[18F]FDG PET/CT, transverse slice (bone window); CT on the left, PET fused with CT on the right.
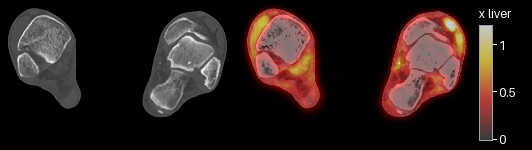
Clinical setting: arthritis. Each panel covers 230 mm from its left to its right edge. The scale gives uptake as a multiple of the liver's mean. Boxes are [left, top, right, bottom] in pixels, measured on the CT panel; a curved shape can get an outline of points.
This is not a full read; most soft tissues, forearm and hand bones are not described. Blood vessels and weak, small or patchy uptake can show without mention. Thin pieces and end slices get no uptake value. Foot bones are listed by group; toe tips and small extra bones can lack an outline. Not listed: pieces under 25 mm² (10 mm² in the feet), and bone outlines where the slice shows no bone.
Ankle or foot level.
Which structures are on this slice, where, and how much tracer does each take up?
| Structure | Location | Uptake |
|---|---|---|
| left fibula | [200, 55, 220, 88] | mean uptake 0.1 times the liver's |
| right fibula | [17, 54, 39, 77] | mean uptake 0.1 times the liver's |
| left tibia | [164, 18, 209, 45] | mean uptake 0.1 times the liver's |
| right tibia | [17, 15, 71, 63] | mean uptake 0.1 times the liver's |
| left tarsal bones | [149, 34, 214, 112] | mean uptake 0.1 times the liver's |
A focus of increased uptake lies in the left ankle or foot, at [206, 19, 217, 30]; peak over 1.2 x liver, where the scale ends. A blood vessel, other physiologic uptake, inflammation or a lesion can look like this.